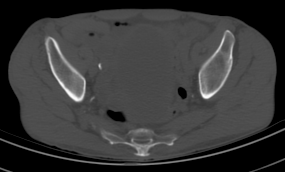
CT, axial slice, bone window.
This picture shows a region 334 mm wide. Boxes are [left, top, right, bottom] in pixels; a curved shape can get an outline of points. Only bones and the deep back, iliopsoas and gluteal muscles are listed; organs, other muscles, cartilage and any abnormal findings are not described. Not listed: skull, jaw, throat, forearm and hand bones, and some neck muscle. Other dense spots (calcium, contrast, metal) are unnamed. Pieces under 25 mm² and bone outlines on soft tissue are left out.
The slice passes through the pelvis.
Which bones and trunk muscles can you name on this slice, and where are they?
Left iliac bone: [198, 30, 234, 99]. Right iliac bone: [44, 36, 85, 102]. Sacrum at [101, 129, 176, 156]. Right paraspinal muscles: [126, 148, 132, 152]. Left gluteus maximus: outline 266,90 269,112 263,122 188,147 180,148 176,145 178,140 214,117 243,106. Right gluteus maximus at outline 24,99 35,102 56,119 99,137 105,142 107,149 99,151 42,137 25,117 22,108. The left gluteus medius is at outline 251,35 260,39 269,54 270,69 265,90 244,104 219,110 216,108 217,104 253,63 254,52 249,42. Right gluteus medius: outline 23,42 29,45 28,63 33,74 71,113 71,118 30,99 16,85 13,66 17,50. The left gluteus minimus is at outline 241,33 248,36 248,61 234,86 222,94 221,91 235,65 238,36. Right gluteus minimus: outline 34,37 40,41 46,65 66,98 55,93 35,69 31,45. Left iliopsoas muscle at outline 222,20 227,20 230,26 222,33 213,51 202,62 194,62 190,55 191,48 205,39. Right iliopsoas muscle: outline 50,29 72,46 85,47 90,51 91,60 83,71 74,67 64,55 56,40 49,34.